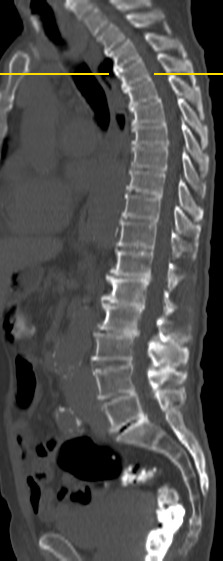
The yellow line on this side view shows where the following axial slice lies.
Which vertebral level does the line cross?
The line crosses the T4 vertebral body.
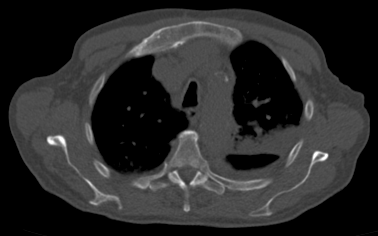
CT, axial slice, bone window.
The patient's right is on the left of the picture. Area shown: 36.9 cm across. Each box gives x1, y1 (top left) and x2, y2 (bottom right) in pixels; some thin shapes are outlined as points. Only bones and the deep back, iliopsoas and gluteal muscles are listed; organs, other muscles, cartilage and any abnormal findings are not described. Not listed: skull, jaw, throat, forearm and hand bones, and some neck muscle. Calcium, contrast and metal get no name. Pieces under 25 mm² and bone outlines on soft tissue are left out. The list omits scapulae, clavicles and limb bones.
The T4 vertebra is at x1=170 y1=130 x2=205 y2=167 and x1=184 y1=193 x2=189 y2=210. The part of T5 is at x1=190 y1=171 x2=223 y2=193 and x1=169 y1=171 x2=186 y2=186 and x1=150 y1=182 x2=166 y2=190. The left 2nd rib is at x1=283 y1=59 x2=296 y2=81. The left 3rd rib is at x1=304 y1=101 x2=313 y2=120. Left 4th rib at x1=286 y1=141 x2=302 y2=166. Left 5th rib: outline 207,166 214,174 227,179 268,179 269,183 254,189 228,189 207,175. The right 1st rib is at x1=126 y1=33 x2=162 y2=56. The right 2nd rib is at x1=89 y1=76 x2=103 y2=104. The right 3rd rib is at x1=86 y1=124 x2=92 y2=144. Right 4th rib at x1=95 y1=161 x2=109 y2=177. The right 5th rib is at x1=133 y1=163 x2=169 y2=187. The sternum is at x1=164 y1=21 x2=229 y2=46. The left deep back muscles are at x1=192 y1=190 x2=222 y2=209. Right deep back muscles at x1=150 y1=187 x2=180 y2=209.